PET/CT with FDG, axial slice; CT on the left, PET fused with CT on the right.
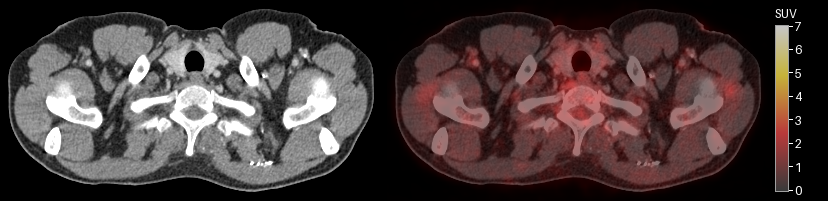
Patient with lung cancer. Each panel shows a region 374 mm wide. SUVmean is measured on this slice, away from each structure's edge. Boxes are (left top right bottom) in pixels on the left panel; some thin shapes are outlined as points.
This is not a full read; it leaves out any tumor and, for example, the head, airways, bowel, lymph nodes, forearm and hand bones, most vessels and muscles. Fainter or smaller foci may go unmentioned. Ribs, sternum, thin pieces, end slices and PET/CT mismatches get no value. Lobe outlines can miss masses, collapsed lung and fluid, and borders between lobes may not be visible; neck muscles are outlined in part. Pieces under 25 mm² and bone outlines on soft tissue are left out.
Lower neck and top of the chest.
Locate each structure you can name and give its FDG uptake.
On this slice:
- Left thyroid lobe: (196 45 221 76); SUVmean 1.2
- Right thyroid lobe: (164 45 190 76); SUVmean 1.2
- Left deep back muscles: (198 128 226 155); SUVmean 0.9
- Right deep back muscles: (158 127 184 150); SUVmean 0.9
- Left clavicle: (240 56 258 86)
- Right clavicle: (129 54 149 85); SUVmean 0.5
- Left humerus: (308 76 331 96)
- Right humerus: (52 80 74 97)
- Left scapula: (283 92 336 127) and (319 126 338 154); SUVmean 0.8
- Right scapula: (46 91 101 126) and (45 126 60 154); SUVmean 0.9
- Vertebrae (parts of two levels): (170 87 215 155) and (158 119 170 130) and (218 120 229 135); SUVmean 1.6
- Right ribs: (131 97 170 112) and (142 118 161 127)
- Left ribs: (216 96 253 115) and (227 120 250 134)